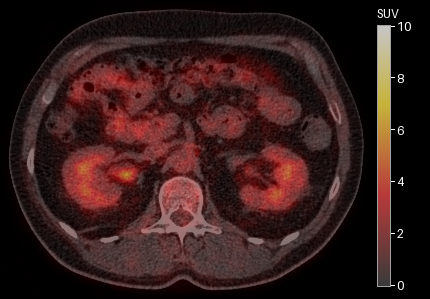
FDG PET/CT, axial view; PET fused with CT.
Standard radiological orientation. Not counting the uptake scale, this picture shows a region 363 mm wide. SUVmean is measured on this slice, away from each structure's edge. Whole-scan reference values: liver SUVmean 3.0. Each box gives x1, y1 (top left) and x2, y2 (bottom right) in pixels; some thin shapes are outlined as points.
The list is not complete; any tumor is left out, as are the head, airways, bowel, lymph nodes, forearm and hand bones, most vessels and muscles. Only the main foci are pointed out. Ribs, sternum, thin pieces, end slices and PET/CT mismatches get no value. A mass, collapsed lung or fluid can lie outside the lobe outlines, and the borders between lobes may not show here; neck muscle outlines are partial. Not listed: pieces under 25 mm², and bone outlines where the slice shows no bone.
Abdominal level.
Outlined structures:
- Left kidney: x1=239 y1=145 x2=307 y2=209; mean SUV 3.0, similar to the liver
- Right kidney: x1=62 y1=145 x2=121 y2=207; mean SUV 3.1, similar to the liver
- Pancreas: x1=137 y1=117 x2=175 y2=142; mean SUV 2.4, below the liver
- Aorta: x1=170 y1=150 x2=196 y2=172; mean SUV 2.2, below the liver
- IVC: x1=144 y1=142 x2=167 y2=158; mean SUV 2.1, below the liver
- Left paraspinal muscles: x1=188 y1=233 x2=267 y2=273; mean SUV 0.7
- Right paraspinal muscles: x1=88 y1=236 x2=178 y2=272; mean SUV 0.8
- Right psoas muscle: x1=147 y1=200 x2=153 y2=216
- Vertebra: x1=142 y1=176 x2=221 y2=241; mean SUV 2.0
- Right ribs: x1=28 y1=148 x2=33 y2=172 and x1=59 y1=222 x2=75 y2=236 and x1=100 y1=236 x2=116 y2=241
- Left ribs: x1=330 y1=102 x2=340 y2=122 and x1=330 y1=176 x2=338 y2=198 and x1=281 y1=231 x2=298 y2=244 and x1=248 y1=237 x2=263 y2=243
Increased uptake in or close to the left kidney lies at x1=275 y1=191 x2=279 y2=196 and x1=286 y1=166 x2=289 y2=176; highest among them: SUV up to 5.0 here. Increased uptake in or close to the right kidney lies at x1=79 y1=163 x2=87 y2=172 and x1=120 y1=171 x2=131 y2=178; brightest of these: SUV up to 6.1 here.